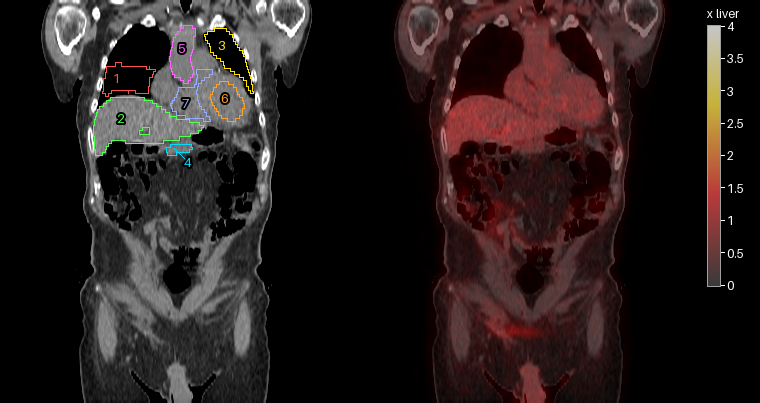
18F-FDG PET/CT, coronal slice; left: CT; right: fused PET/CT.
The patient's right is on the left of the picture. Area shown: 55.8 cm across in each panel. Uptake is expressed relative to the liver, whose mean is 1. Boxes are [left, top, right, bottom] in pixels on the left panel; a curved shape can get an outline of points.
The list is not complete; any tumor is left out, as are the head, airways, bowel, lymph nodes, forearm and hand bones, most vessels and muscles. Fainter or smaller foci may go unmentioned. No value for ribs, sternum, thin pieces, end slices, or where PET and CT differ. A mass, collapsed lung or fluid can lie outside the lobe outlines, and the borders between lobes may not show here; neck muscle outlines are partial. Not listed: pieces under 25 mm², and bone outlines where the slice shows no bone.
The plane lies in the front part of the trunk.
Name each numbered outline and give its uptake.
1: right middle lobe, mean uptake 0.2 times the liver's
2: liver, mean uptake on this slice 1.0 times the whole liver's mean
3: left upper lobe, mean uptake 0.3 times the liver's
4: pancreas
5: aorta, mean uptake 0.7 times the liver's
6: left ventricle, mean uptake 0.8 times the liver's
7: right ventricle, mean uptake 0.8 times the liver's
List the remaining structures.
Right upper lobe: [107, 25, 168, 68]; mean uptake 0.2 times the liver's
Stomach: [175, 128, 223, 146] and [144, 144, 165, 152]; mean uptake 0.5 times the liver's
Left thyroid lobe: [193, 0, 200, 5]
Right thyroid lobe: [173, 0, 179, 5]
Myocardium: outline 210,75 229,75 230,78 235,78 240,86 243,87 250,100 250,108 242,124 219,124 218,121 213,121 200,105 197,93 198,87; mean uptake 0.7 times the liver's
Right atrium: [151, 66, 177, 102]; mean uptake 0.9 times the liver's
Pulmonary artery: [193, 50, 213, 68]; mean uptake 0.8 times the liver's
Right iliopsoas: [107, 319, 113, 330]
Left clavicle: [199, 19, 202, 24]
Right clavicle: [111, 0, 123, 2] and [78, 0, 83, 2]
Left humerus: [271, 0, 304, 36]; mean uptake 0.2 times the liver's
Right humerus: [54, 6, 86, 55]; mean uptake 0.2 times the liver's
Left scapula: [257, 0, 265, 11]
Right scapula: [59, 0, 77, 5] and [93, 6, 99, 21]
Right ribs: [142, 16, 154, 27] and [125, 25, 130, 33] and [110, 41, 116, 49] and [102, 56, 106, 68] and [97, 78, 102, 90] and [92, 100, 97, 111] and [88, 128, 94, 152]
Left ribs: [212, 16, 224, 27] and [234, 34, 237, 43] and [243, 50, 248, 58] and [251, 72, 256, 80] and [255, 94, 259, 105] and [260, 112, 264, 127] and [262, 147, 268, 165]